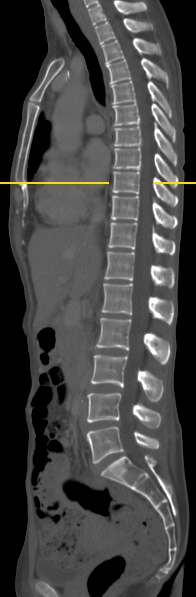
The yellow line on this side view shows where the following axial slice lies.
Level: T9.
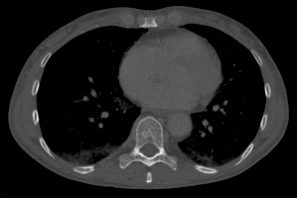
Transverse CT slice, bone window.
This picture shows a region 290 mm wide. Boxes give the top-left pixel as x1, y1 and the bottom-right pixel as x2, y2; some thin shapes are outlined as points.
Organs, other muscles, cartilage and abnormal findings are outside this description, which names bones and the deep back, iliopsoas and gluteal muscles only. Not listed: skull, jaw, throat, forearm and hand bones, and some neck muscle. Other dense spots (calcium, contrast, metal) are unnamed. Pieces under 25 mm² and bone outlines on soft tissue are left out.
[{"structure": "part of T8", "location": "x1=146 y1=172 x2=151 y2=182"}, {"structure": "T9", "location": "x1=120 y1=117 x2=176 y2=170"}, {"structure": "left rib 5", "location": "x1=251 y1=50 x2=261 y2=65"}, {"structure": "left rib 6", "location": "x1=265 y1=84 x2=270 y2=96"}, {"structure": "left rib 7", "location": "x1=260 y1=115 x2=266 y2=128"}, {"structure": "left rib 8", "location": "x1=237 y1=144 x2=253 y2=162"}, {"structure": "left rib 9", "location": "x1=196 y1=166 x2=216 y2=173"}, {"structure": "right rib 5", "location": "x1=41 y1=53 x2=50 y2=66"}, {"structure": "right rib 6", "location": "x1=32 y1=80 x2=39 y2=94"}, {"structure": "right rib 7", "location": "x1=32 y1=110 x2=38 y2=123"}, {"structure": "right rib 8", "location": "x1=40 y1=138 x2=51 y2=155"}, {"structure": "right rib 9", "location": "x1=73 y1=166 x2=93 y2=173"}, {"structure": "sternum", "location": "x1=140 y1=17 x2=157 y2=26"}, {"structure": "left paraspinal muscles", "location": "x1=154 y1=166 x2=195 y2=183"}, {"structure": "right paraspinal muscles", "location": "x1=102 y1=163 x2=144 y2=182"}]